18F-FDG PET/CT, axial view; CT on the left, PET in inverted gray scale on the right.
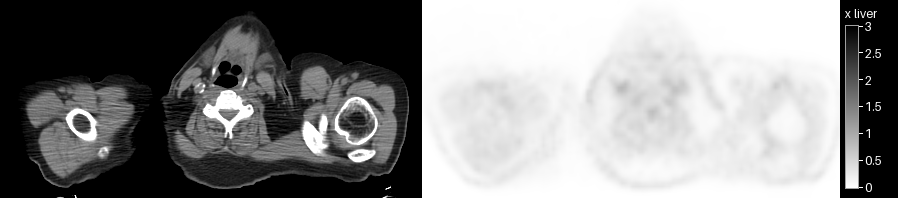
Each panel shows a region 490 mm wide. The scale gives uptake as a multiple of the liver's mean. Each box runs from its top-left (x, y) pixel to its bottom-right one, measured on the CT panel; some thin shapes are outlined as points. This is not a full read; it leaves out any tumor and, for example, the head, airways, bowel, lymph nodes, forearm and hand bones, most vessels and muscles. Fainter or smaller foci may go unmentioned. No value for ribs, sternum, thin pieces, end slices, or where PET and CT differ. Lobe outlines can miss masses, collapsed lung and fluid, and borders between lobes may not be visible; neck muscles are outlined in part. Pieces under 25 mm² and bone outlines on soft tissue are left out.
Level of the middle cervical spine.
The left clavicle is at (304, 123) to (329, 153), about 0.2 x liver. The left humerus is at (334, 97) to (376, 145), about 0.2 x liver. Right humerus, (67, 108) to (96, 140), about 0.3 x liver. Left scapula (349, 147) to (374, 161) and (318, 117) to (326, 134): about 0.2 x liver. Cervical vertebrae (parts of two levels) at (220, 90) to (235, 104) and outline (238, 97) (242, 100) (243, 107) (251, 106) (252, 112) (232, 126) (230, 138) (228, 132) (224, 135) (224, 124) (217, 118) (206, 115) (204, 108) (206, 105) (214, 107) (218, 98) (229, 105).